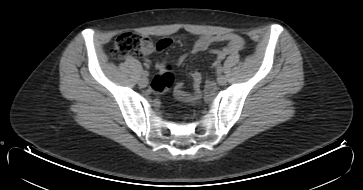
Axial CT, soft-tissue window.
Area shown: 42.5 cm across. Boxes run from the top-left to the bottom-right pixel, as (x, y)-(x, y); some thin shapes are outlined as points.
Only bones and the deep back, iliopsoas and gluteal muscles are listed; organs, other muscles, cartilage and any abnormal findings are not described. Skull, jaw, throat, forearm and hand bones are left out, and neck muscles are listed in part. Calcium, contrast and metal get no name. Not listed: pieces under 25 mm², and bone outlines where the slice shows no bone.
Pelvic level.
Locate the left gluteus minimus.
Outline (281, 37) (284, 39) (285, 47) (280, 69) (269, 81) (256, 87) (269, 72).
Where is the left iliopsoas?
At (221, 35)-(269, 83).
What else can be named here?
Left deep back muscles: (199, 151)-(206, 155)
Left gluteus maximus: outline (281, 101) (288, 101) (291, 107) (291, 113) (285, 119) (254, 133) (225, 152) (219, 151) (221, 144) (247, 119)
Right gluteus medius: outline (67, 56) (81, 81) (117, 106) (121, 114) (119, 119) (89, 103) (72, 100) (63, 94) (60, 88) (60, 64)
Right ilium: outline (86, 29) (92, 31) (92, 47) (103, 74) (139, 97) (145, 118) (144, 131) (139, 135) (127, 124) (113, 94) (90, 72) (87, 47) (82, 35)
Right deep back muscles: (158, 149)-(171, 157)
Right iliopsoas: (97, 51)-(142, 86)
Sacrum: (140, 94)-(220, 154)
Left ilium: outline (273, 25) (279, 25) (282, 30) (273, 49) (271, 66) (248, 91) (237, 119) (225, 133) (221, 133) (218, 116) (221, 94) (230, 86) (252, 78) (261, 68) (267, 55)
Right gluteus minimus: outline (78, 42) (82, 44) (88, 71) (107, 90) (108, 95) (87, 84) (81, 77) (75, 55)
Right gluteus maximus: outline (74, 104) (91, 108) (137, 137) (150, 155) (141, 156) (82, 124) (72, 114) (71, 107)
Left gluteus medius: outline (289, 43) (299, 55) (301, 79) (298, 87) (244, 114) (247, 102) (283, 68) (285, 48)